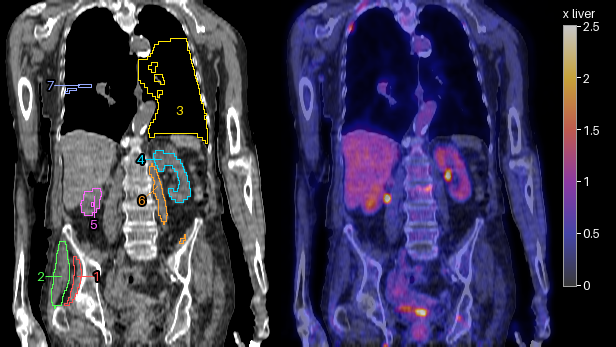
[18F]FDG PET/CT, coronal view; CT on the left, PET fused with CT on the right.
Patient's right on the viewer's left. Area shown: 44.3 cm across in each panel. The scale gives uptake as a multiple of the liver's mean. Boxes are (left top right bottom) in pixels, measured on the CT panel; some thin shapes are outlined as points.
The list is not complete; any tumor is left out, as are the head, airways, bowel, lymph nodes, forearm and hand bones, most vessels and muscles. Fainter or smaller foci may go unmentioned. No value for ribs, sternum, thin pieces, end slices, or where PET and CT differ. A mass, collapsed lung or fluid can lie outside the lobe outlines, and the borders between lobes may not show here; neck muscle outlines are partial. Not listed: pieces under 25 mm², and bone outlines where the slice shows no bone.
The plane lies in the middle of the trunk.
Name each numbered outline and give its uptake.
1: right gluteus minimus
2: right gluteus medius, mean uptake 0.4 times the liver's
3: left lower lobe, mean uptake 0.1 times the liver's
4: left kidney, mean uptake 1.1 times the liver's
5: right kidney, mean uptake 1.3 times the liver's
6: left psoas and iliacus, mean uptake 0.4 times the liver's
7: right middle lobe
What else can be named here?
Right adrenal gland: (111 153 116 165)
Urinary bladder: (133 306 151 318); peak above 2.5 times the liver's mean, the top of the scale
Liver: (62 131 116 208); mean uptake on this slice 1.0 times the whole liver's mean
Right lower lobe: (61 56 136 140); mean uptake 0.2 times the liver's
Left upper lobe: (135 6 184 49); mean uptake 0.1 times the liver's
Right upper lobe: (64 9 129 87); mean uptake 0.2 times the liver's
Spleen: (171 134 192 146)
Aorta: (132 100 156 133) and (131 38 149 52); mean uptake 0.7 times the liver's
Left deep back muscles: (133 0 137 2)
Left gluteus maximus: outline 217,269 220,277 223,278 224,284 223,312 214,334 212,346 199,346 213,318 213,291; mean uptake 0.3 times the liver's
Right gluteus maximus: (64 341 72 346)
Left gluteus medius: (193 228 212 296); mean uptake 0.3 times the liver's
Right psoas: (103 169 121 237); mean uptake 0.5 times the liver's
Right iliacus: (80 244 104 262)
Left ilium and ischium: outline 195,219 202,219 202,224 198,228 190,253 190,277 187,284 191,300 190,308 188,309 190,324 185,333 180,333 179,337 176,337 171,343 166,343 166,334 173,324 177,303 184,287 184,284 174,271 175,256 188,238 191,237; mean uptake 0.5 times the liver's
Right ilium, acetabulum and ischium: outline 64,225 70,225 73,240 76,241 79,249 89,259 94,259 94,262 98,263 100,271 96,290 102,309 104,327 107,331 110,331 110,343 106,343 101,328 94,324 90,318 86,318 84,306 75,299 81,283 83,266 81,259 63,233 62,228; mean uptake 0.4 times the liver's
Sacrum: (127 247 156 258) and (168 256 174 268); mean uptake 0.5 times the liver's
Right femur: (52 309 68 330) and (76 297 90 312); mean uptake 0.2 times the liver's
Left humerus: (227 106 239 155) and (229 156 250 168); mean uptake 0.3 times the liver's
Right humerus: (18 78 31 121); mean uptake 0.5 times the liver's
Left scapula: outline 166,0 187,0 187,8 190,9 192,15 195,16 197,24 203,25 203,30 200,30 198,33 194,19 185,12 185,9 182,8 181,5 177,5 176,2 166,2
Right scapula: outline 59,13 66,13 66,15 61,15 57,19 47,37 35,37 34,31 37,25 45,25 48,19 55,19 and (23 3 45 15) and (68 3 78 12); mean uptake 0.4 times the liver's
Vertebrae (parts of 9 levels): (117 0 121 2) and (103 0 120 8) and (125 3 132 8) and (117 6 135 27) and (125 28 132 33) and (127 144 144 158) and (124 163 150 183) and (125 184 154 205) and (124 206 154 224) and (123 228 157 246); mean uptake 0.7 times the liver's
Right ribs: outline 100,0 102,0 102,2 105,3 105,5 92,5 91,8 85,8 84,12 81,12 80,15 76,15 78,9 80,9 81,6 91,6 92,3 99,3 and (114 13 116 18) and (64 28 69 37) and (62 44 65 52) and (61 59 63 65) and (60 72 63 80) and (61 88 64 96) and (61 106 63 118) and (56 125 59 140) and (59 156 61 165)
Left ribs: (136 6 142 12) and (167 9 175 15) and (182 25 187 33) and (188 44 192 49) and (193 56 196 65) and (196 72 200 83) and (202 94 206 105) and (207 116 209 124) and (208 144 211 152)
Increased uptake in or close to the left kidney lies at (165 172 169 180); peak above 2.5 times the liver's mean, the top of the scale. On PET there is increased uptake at (103 194 108 202), in or next to the right kidney (peak above 2.5 times the liver's mean, the top of the scale).